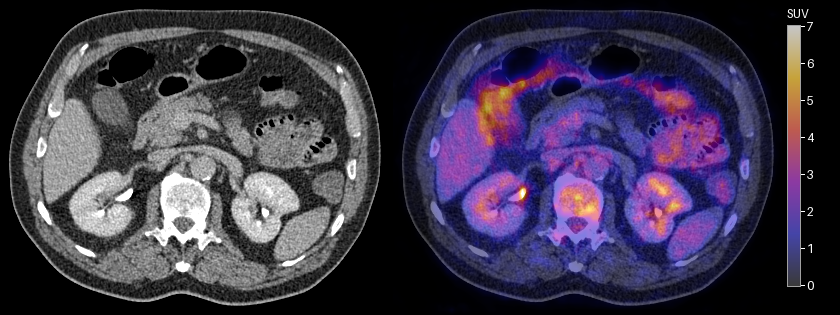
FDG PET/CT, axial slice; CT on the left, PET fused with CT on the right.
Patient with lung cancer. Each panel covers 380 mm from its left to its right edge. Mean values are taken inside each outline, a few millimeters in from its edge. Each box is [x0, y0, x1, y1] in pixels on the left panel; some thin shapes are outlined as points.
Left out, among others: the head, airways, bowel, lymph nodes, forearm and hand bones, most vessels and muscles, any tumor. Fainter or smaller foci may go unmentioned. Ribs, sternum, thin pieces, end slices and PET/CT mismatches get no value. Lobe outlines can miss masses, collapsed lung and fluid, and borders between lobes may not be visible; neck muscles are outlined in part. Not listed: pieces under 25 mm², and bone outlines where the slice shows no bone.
Abdominal level.
Gallbladder [91, 89, 127, 125]: no mean, as the focus overlaps it. Left kidney [232, 172, 298, 242]: SUVmean 3.1. The right kidney is at [68, 171, 132, 236], SUVmean 2.6. Liver, [44, 98, 100, 202], SUVmean 2.3. The pancreas is at [148, 97, 211, 145] and [225, 117, 252, 156], SUVmean 1.9. The spleen is at [275, 208, 329, 259], SUVmean 2.2. Stomach [155, 43, 249, 102]: SUVmean 0.4; within 1 cm of its outline or inside it: peak SUV 4.1 in this picture. The aorta is at [190, 155, 215, 179], SUVmean 2.1. The inferior vena cava is at [148, 149, 175, 160]. The portal and splenic vein is at [175, 112, 218, 130], SUVmean 2.2. Left deep back muscles [192, 245, 260, 287]: SUVmean 0.7. Right deep back muscles, [102, 241, 177, 279], SUVmean 0.8. The left psoas is at [212, 197, 220, 225]. Right psoas at [147, 192, 157, 222]. The vertebrae (parts of two levels) are at [145, 174, 219, 248] and [176, 262, 187, 271], SUVmean 3.7. Right ribs: [48, 104, 58, 116] and [38, 137, 46, 156] and [38, 201, 50, 224] and [76, 245, 94, 256]. The left ribs are at [347, 160, 355, 177] and [332, 214, 343, 234] and [282, 255, 303, 265].
On PET there is increased uptake at [257, 179, 276, 195], [264, 220, 271, 232] and [273, 201, 287, 211], in or next to the left kidney (brightest of these: peak SUV 5.9 in this picture). Increased uptake in or close to the right kidney lies at [85, 203, 89, 209] and [126, 186, 133, 200]; brightest of these: peak above SUV 7, the top of the scale.
Increased uptake at the edge of the gallbladder covers [85, 79, 133, 143] (peak SUV 5.9 in this picture).
There is also increased uptake at [272, 95, 279, 101] and [285, 99, 291, 104] (highest among them: peak SUV 4.5 in this picture), outside the named organs. Uptake is also increased at [267, 156, 273, 160] (peak SUV 4.2 in this picture).